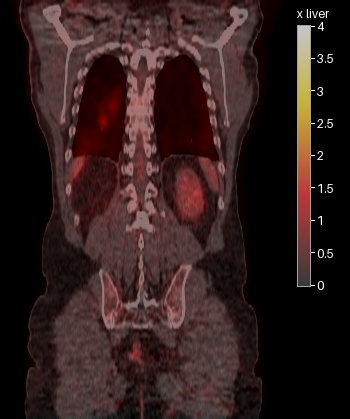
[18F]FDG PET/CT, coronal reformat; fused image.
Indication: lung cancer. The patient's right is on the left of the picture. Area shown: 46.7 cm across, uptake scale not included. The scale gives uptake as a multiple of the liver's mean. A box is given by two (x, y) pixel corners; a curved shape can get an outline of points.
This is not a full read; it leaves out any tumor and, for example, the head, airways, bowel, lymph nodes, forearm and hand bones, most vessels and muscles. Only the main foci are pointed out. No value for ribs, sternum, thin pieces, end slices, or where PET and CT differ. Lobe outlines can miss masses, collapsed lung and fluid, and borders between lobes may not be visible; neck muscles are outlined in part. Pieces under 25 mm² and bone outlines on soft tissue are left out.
The plane lies in the back part of the trunk.
Anatomy and uptake:
- Left kidney: (175, 169)-(203, 218); about 1.0 x liver
- Liver: (69, 159)-(83, 177)
- Lower lobe of the left lung: (155, 56)-(217, 158); about 0.4 x liver
- Lower lobe of the right lung: (72, 69)-(125, 158); about 0.5 x liver
- Upper lobe of the right lung: (88, 56)-(120, 77)
- Spleen: (199, 159)-(218, 193); about 0.7 x liver
- Left paraspinal muscles: (145, 219)-(178, 293) and (150, 19)-(167, 49); about 0.3 x liver
- Right paraspinal muscles: (102, 216)-(137, 296) and (122, 22)-(143, 49); about 0.3 x liver
- Left gluteus maximus: (159, 300)-(236, 418); about 0.2 x liver
- Right gluteus maximus: (55, 291)-(122, 418); about 0.2 x liver
- Left gluteus medius: (187, 269)-(211, 315); about 0.3 x liver
- Right gluteus medius: (89, 275)-(100, 299)
- Left iliac bone: (165, 266)-(191, 327); about 0.5 x liver
- Right iliac bone: (99, 269)-(118, 327); about 0.6 x liver
- Sacrum: (111, 288)-(170, 327); about 0.3 x liver
- Left scapula: outline (233, 6) (236, 6) (237, 9) (246, 9) (246, 18) (242, 24) (235, 25) (230, 34) (230, 40) (224, 44) (221, 50) (224, 69) (224, 99) (228, 122) (228, 124) (224, 124) (224, 91) (218, 50) (213, 49) (212, 46) (203, 46) (202, 43) (198, 46) (192, 38) (198, 38) (199, 41) (208, 41) (209, 44) (219, 41) (223, 31) (233, 24) (231, 15); about 0.3 x liver
- Right scapula: outline (47, 6) (59, 6) (60, 15) (58, 21) (63, 25) (71, 41) (85, 41) (86, 38) (93, 38) (91, 43) (75, 46) (69, 53) (66, 72) (64, 121) (61, 121) (61, 113) (64, 105) (67, 47) (59, 37) (53, 22) (47, 21) (45, 18) (44, 9); about 0.4 x liver
- Vertebrae (parts of 15 levels): (146, 28)-(148, 33) and (142, 41)-(149, 49) and (122, 44)-(164, 62) and (130, 59)-(137, 68) and (147, 59)-(154, 68) and (132, 78)-(137, 93) and (143, 78)-(150, 93) and (129, 94)-(150, 108) and (129, 109)-(150, 127) and (129, 128)-(138, 140) and (140, 128)-(150, 143) and (128, 144)-(134, 155) and (144, 144)-(150, 155) and (127, 163)-(132, 174) and (147, 163)-(150, 174) and (145, 181)-(156, 196) and (121, 184)-(135, 196) and (127, 200)-(131, 212) and (148, 200)-(155, 212) and (133, 203)-(134, 208) and (161, 209)-(164, 215) and (132, 213)-(150, 230) and (126, 225)-(129, 230) and (150, 225)-(154, 230) and (138, 235)-(143, 249) and (138, 256)-(142, 268) and (139, 272)-(143, 284); about 0.6 x liver
- Right ribs: outline (105, 44) (118, 44) (118, 46) (115, 46) (114, 49) (105, 49) (104, 52) (98, 52) (97, 55) (92, 55) (91, 58) (87, 58) (86, 62) (87, 53) (90, 53) (91, 50) (96, 50) (97, 47) (104, 47) and (120, 56)-(128, 65) and (78, 69)-(86, 80) and (127, 72)-(131, 83) and (74, 88)-(82, 96) and (128, 88)-(131, 96) and (72, 106)-(78, 115) and (127, 109)-(129, 115) and (125, 125)-(128, 133) and (69, 128)-(74, 137) and (124, 144)-(127, 152) and (65, 150)-(70, 162) and (121, 166)-(126, 174) and (66, 184)-(69, 193) and (75, 216)-(77, 224)
- Left ribs: outline (178, 41) (184, 41) (184, 43) (189, 44) (190, 47) (195, 47) (198, 55) (200, 56) (200, 62) (198, 58) (195, 58) (195, 56) (192, 52) (190, 52) (189, 49) (186, 49) (185, 46) (179, 46) and (166, 47)-(177, 55) and (157, 63)-(162, 68) and (200, 69)-(208, 77) and (151, 75)-(153, 83) and (203, 84)-(210, 93) and (150, 91)-(153, 99) and (208, 100)-(214, 108) and (150, 109)-(151, 115) and (211, 116)-(216, 127) and (151, 125)-(153, 130) and (214, 138)-(219, 146) and (152, 144)-(155, 152) and (219, 163)-(224, 174) and (154, 166)-(157, 171) and (219, 197)-(223, 208)
A focus of increased uptake lies in the right lung field, in or next to the lower lobe of the right lung, at (102, 119)-(104, 124); up to 1.5 x liver.